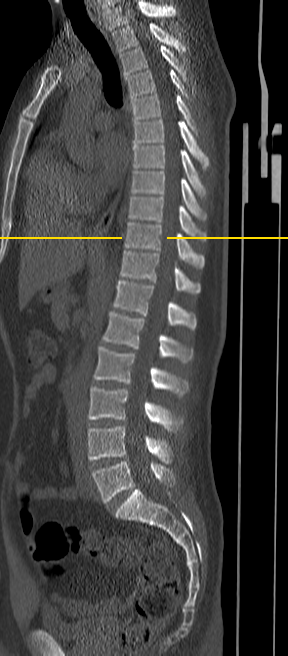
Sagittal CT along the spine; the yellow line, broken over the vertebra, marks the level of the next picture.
The line runs through the body of T10.
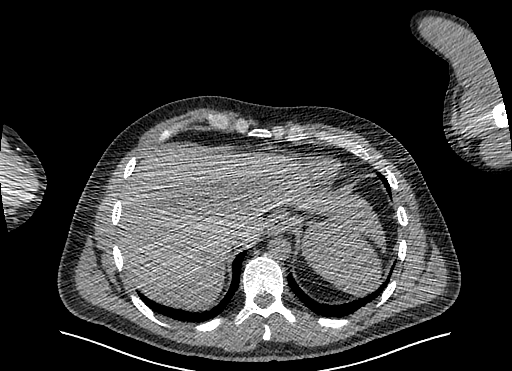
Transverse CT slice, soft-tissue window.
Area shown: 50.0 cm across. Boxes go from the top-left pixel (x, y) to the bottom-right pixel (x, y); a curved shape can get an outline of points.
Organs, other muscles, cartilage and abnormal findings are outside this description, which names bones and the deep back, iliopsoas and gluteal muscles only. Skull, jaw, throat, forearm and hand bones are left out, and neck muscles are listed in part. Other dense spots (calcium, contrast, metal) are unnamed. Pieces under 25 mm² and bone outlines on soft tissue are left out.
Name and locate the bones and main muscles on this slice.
The part of T9 is at (263, 326) to (270, 339). The T10 vertebra is at (235, 257) to (294, 324). The left 5th rib is at (355, 145) to (365, 154). Left 6th rib: (388, 171) to (396, 187). Left 7th rib at (398, 206) to (407, 224). Left 8th rib at (398, 240) to (405, 259). Left 9th rib: (377, 282) to (394, 305). The left 10th rib is at (320, 319) to (347, 327). Right 6th rib: (124, 157) to (134, 176). The right 7th rib is at (112, 202) to (120, 224). The right 8th rib is at (114, 246) to (122, 270). The right 9th rib is at (131, 296) to (163, 325). The right 10th rib is at (197, 320) to (221, 330). Sternum at (250, 129) to (270, 136). The left humerus is at (492, 103) to (507, 127). Left deep back muscles at (271, 316) to (325, 342). Right deep back muscles at (211, 317) to (262, 344).